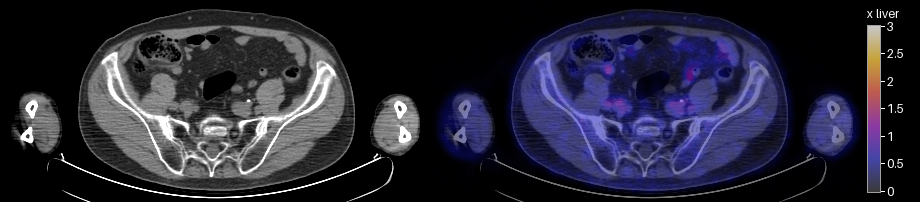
[18F]FDG PET/CT, axial view; left: CT; right: fused PET/CT.
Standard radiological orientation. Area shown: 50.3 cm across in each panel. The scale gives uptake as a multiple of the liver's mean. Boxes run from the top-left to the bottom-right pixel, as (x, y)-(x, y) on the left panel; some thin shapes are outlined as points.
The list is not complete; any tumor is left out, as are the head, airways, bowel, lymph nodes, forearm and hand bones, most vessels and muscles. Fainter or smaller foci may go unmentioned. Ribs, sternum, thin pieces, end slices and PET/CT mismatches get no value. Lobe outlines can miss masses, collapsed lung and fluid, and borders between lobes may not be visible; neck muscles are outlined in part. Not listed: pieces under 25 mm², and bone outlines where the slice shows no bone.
Pelvis.
[{"structure": "left iliac artery", "location": "(249, 102)-(257, 108)"}, {"structure": "right iliac artery", "location": "(171, 102)-(178, 108)"}, {"structure": "left iliac vein", "location": "(233, 102)-(250, 116)"}, {"structure": "right iliac vein", "location": "(180, 101)-(190, 111)"}, {"structure": "left paraspinal muscles", "location": "(217, 164)-(236, 177)", "uptake": "about 0.4 x liver"}, {"structure": "right paraspinal muscles", "location": "(186, 162)-(206, 177)", "uptake": "about 0.5 x liver"}, {"structure": "left gluteus maximus", "location": "(257, 143)-(310, 175)", "uptake": "about 0.4 x liver"}, {"structure": "right gluteus maximus", "location": "outline (117, 138) (147, 151) (156, 158) (165, 172) (156, 173) (129, 156) (116, 144)", "uptake": "about 0.4 x liver"}, {"structure": "left gluteus medius", "location": "outline (335, 90) (339, 91) (342, 104) (337, 119) (328, 130) (319, 135) (303, 137) (273, 151) (277, 139) (287, 128) (322, 109)", "uptake": "about 0.4 x liver"}, {"structure": "right gluteus medius", "location": "outline (91, 89) (99, 91) (116, 110) (139, 126) (148, 136) (151, 146) (145, 147) (102, 128) (90, 108)", "uptake": "about 0.4 x liver"}, {"structure": "right gluteus minimus", "location": "outline (100, 74) (103, 75) (107, 91) (131, 114) (121, 111) (107, 100) (99, 82)"}, {"structure": "left iliopsoas muscle", "location": "(256, 80)-(306, 114)", "uptake": "about 0.4 x liver"}, {"structure": "right iliopsoas muscle", "location": "(122, 75)-(175, 113)", "uptake": "about 0.4 x liver"}, {"structure": "left iliac bone", "location": "outline (320, 61) (334, 71) (322, 101) (312, 110) (288, 122) (277, 134) (262, 162) (253, 170) (241, 173) (239, 161) (259, 135) (262, 119) (285, 116) (299, 108) (312, 90) (317, 77) (317, 63)", "uptake": "about 0.5 x liver"}, {"structure": "right iliac bone", "location": "outline (112, 53) (116, 53) (117, 71) (130, 100) (147, 113) (166, 118) (168, 135) (184, 159) (181, 175) (172, 172) (160, 159) (140, 118) (110, 93) (106, 71) (101, 63)", "uptake": "about 0.5 x liver"}, {"structure": "sacrum", "location": "(166, 117)-(261, 174)", "uptake": "about 0.3 x liver"}]